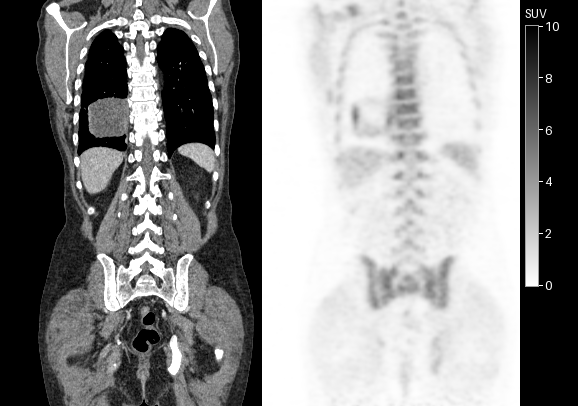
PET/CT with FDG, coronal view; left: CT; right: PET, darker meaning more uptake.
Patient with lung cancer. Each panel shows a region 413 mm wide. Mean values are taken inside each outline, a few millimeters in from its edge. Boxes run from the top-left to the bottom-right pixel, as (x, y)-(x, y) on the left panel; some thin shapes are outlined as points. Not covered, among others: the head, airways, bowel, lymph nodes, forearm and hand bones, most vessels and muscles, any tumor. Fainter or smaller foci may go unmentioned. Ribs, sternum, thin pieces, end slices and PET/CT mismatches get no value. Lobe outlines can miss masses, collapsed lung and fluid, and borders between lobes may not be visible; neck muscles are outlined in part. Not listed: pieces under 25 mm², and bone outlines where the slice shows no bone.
The plane lies in the back part of the trunk.
| Structure | Location | Uptake |
|---|---|---|
| liver | (80, 147)-(122, 193) | SUVmean about 1.8 |
| left lower lobe | (157, 46)-(214, 156) | SUVmean about 0.4, well below the liver |
| right lower lobe | outline (124, 68) (126, 74) (125, 97) (101, 95) (91, 98) (85, 107) (85, 124) (87, 131) (94, 137) (124, 137) (125, 148) (120, 150) (114, 146) (93, 145) (87, 146) (78, 153) (78, 117) (83, 87) (97, 84) (114, 76) | SUVmean about 0.4, well below the liver |
| left upper lobe | (157, 27)-(195, 48) | SUVmean about 0.4, well below the liver |
| right upper lobe | (82, 29)-(125, 86) | SUVmean about 0.4, well below the liver |
| spleen | (178, 143)-(214, 172) | SUVmean about 2.4, above the liver |
| left deep back muscles | (156, 200)-(180, 253) and (142, 0)-(158, 16) | SUVmean about 1.0 |
| right deep back muscles | (116, 207)-(136, 260) and (115, 0)-(133, 18) | SUVmean about 1.0 |
| left gluteus maximus | (193, 286)-(241, 405) | SUVmean about 0.7 |
| right gluteus maximus | (48, 288)-(99, 405) | SUVmean about 0.7 |
| left gluteus medius | (189, 261)-(209, 316) | SUVmean about 0.7 |
| right gluteus medius | (86, 260)-(103, 305) | SUVmean about 0.7 |
| left ilium | (173, 254)-(192, 310) | SUVmean about 3.8 |
| left hip bone | (168, 334)-(181, 374) | SUVmean about 2.0 |
| right ilium | (96, 254)-(119, 310) | SUVmean about 3.5 |
| right hip bone | (117, 339)-(120, 344) | - |
| right ischium | (113, 362)-(116, 368) | - |
| sacrum | (116, 265)-(176, 306) | SUVmean about 3.9 |
| left femur | (215, 349)-(222, 359) | - |
| left scapula | outline (210, 0) (216, 0) (206, 20) (209, 38) (216, 55) (215, 73) (213, 71) (215, 57) (207, 36) (204, 21) (201, 18) (193, 18) (191, 16) (192, 14) (196, 17) (204, 15) | - |
| right scapula | outline (53, 2) (57, 4) (59, 14) (68, 27) (75, 28) (84, 22) (86, 23) (78, 30) (73, 30) (67, 41) (68, 74) (66, 85) (71, 97) (69, 102) (66, 101) (66, 32) (46, 9) | SUVmean about 1.8 |
| vertebrae (parts of 17 levels) | (135, 0)-(141, 6) and (133, 9)-(143, 19) and (149, 14)-(159, 23) and (118, 17)-(148, 30) and (125, 30)-(134, 38) and (142, 30)-(153, 36) and (144, 42)-(148, 55) and (131, 43)-(136, 56) and (129, 56)-(151, 71) and (130, 72)-(153, 85) and (131, 87)-(155, 100) and (131, 102)-(157, 115) and (134, 116)-(157, 131) and (135, 132)-(157, 146) and (134, 151)-(141, 160) and (154, 151)-(158, 160) and (127, 167)-(143, 182) and (151, 167)-(169, 183) and (132, 185)-(162, 213) and (167, 192)-(171, 198) and (123, 194)-(128, 199) and (134, 205)-(137, 214) and (156, 205)-(161, 213) and (118, 212)-(120, 217) and (137, 212)-(156, 233) and (172, 213)-(175, 219) and (157, 226)-(161, 234) and (132, 227)-(136, 234) and (135, 232)-(158, 251) and (128, 247)-(133, 253) and (159, 247)-(162, 253) and (134, 252)-(158, 266) | SUVmean about 3.1 outside the foci |
| right ribs | outline (113, 19) (115, 19) (117, 23) (115, 23) (114, 25) (105, 25) (100, 27) (94, 33) (88, 36) (87, 40) (86, 37) (91, 29) (101, 26) (105, 22) and (116, 31)-(122, 37) and (124, 41)-(128, 49) and (79, 48)-(85, 58) and (126, 54)-(130, 63) and (76, 64)-(82, 73) and (127, 69)-(130, 76) and (74, 79)-(79, 88) and (74, 95)-(78, 105) and (74, 113)-(77, 123) and (129, 132)-(133, 141) and (73, 134)-(76, 144) and (128, 154)-(133, 161) and (74, 158)-(77, 165) and (76, 181)-(80, 188) and (88, 209)-(92, 213) | - |
| left ribs | (161, 17)-(190, 28) and (155, 27)-(162, 35) and (192, 35)-(200, 43) and (149, 40)-(155, 50) and (199, 51)-(205, 58) and (150, 51)-(153, 61) and (205, 66)-(211, 75) and (152, 67)-(154, 73) and (209, 82)-(214, 90) and (213, 99)-(216, 108) and (157, 111)-(160, 120) and (215, 119)-(217, 130) and (159, 129)-(163, 140) and (215, 146)-(218, 155) and (160, 152)-(166, 160) and (215, 172)-(217, 180) and (207, 202)-(209, 208) | - |
An area of increased uptake lies at the edge of the spine, covering (124, 89)-(156, 127); peak SUV 5.8 in this picture. Focal uptake in the spine, at (134, 103)-(153, 113): peak SUV 5.4 in this picture. A focus of increased uptake lies in the spine, at (134, 75)-(149, 83); peak SUV 5.1 in this picture. A focus of increased uptake lies in the chest, right of the midline, at (90, 106)-(96, 125); peak SUV 5.1 in this picture. Focal uptake in the spine, at (137, 119)-(155, 126): peak SUV 4.7 in this picture. There is a focus of increased uptake in the lower neck, right of the midline (peak SUV 4.0 in this picture), at (85, 5)-(95, 15). At the edge of a vertebra, degenerative change or muscle can take up FDG; infection, inflammation or a tumor can look the same.